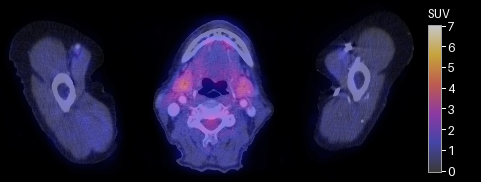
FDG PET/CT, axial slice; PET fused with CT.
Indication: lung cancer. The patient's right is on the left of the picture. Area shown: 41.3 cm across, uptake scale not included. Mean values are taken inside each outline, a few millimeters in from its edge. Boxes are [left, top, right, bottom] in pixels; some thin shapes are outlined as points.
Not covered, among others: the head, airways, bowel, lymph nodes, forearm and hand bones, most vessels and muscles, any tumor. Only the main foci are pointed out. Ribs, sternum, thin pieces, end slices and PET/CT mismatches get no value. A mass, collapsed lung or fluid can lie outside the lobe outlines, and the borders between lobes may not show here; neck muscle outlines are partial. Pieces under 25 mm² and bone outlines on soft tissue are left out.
Level of the middle cervical spine.
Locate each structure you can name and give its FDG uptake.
| Structure | Location | Uptake |
|---|---|---|
| left humerus | [348, 57, 369, 101] | SUVmean 0.9 |
| right humerus | [52, 72, 75, 111] | SUVmean 1.0 |
| cervical vertebra | [187, 104, 234, 144] | - |